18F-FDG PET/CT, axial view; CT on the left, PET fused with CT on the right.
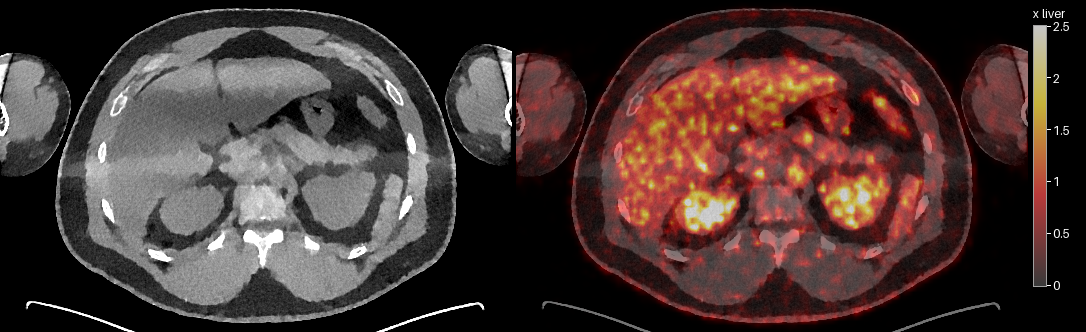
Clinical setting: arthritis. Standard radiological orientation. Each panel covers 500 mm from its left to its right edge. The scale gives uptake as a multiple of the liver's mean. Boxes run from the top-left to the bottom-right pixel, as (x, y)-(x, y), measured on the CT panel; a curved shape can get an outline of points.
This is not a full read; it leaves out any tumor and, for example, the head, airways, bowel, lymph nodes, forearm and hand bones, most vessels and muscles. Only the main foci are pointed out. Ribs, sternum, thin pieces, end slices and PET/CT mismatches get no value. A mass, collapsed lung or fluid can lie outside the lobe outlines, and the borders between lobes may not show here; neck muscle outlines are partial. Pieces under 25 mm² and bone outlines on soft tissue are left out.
The slice passes through the abdomen.
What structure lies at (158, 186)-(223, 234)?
Right kidney, about 2.1 x liver.
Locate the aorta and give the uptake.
At (267, 163)-(286, 185); about 1.5 x liver.
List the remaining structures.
Right humerus: (0, 104)-(8, 136)
Spleen: (375, 177)-(403, 231); about 1.0 x liver
Right paraspinal muscles: (164, 242)-(257, 300); about 0.2 x liver
Liver: (161, 61)-(331, 126) and (109, 118)-(212, 235); here 1.1 times the whole liver's mean
Pancreas: (261, 123)-(375, 163); about 0.7 x liver
Portal or splenic vein: (222, 138)-(249, 156) and (284, 140)-(295, 153); about 0.9 x liver
Left humerus: (505, 101)-(511, 125)
Left ribs: (386, 82)-(402, 104) and (408, 135)-(414, 154) and (398, 196)-(411, 221) and (303, 236)-(318, 249) and (348, 247)-(364, 258)
Right ribs: (111, 91)-(126, 115) and (98, 144)-(105, 161) and (103, 201)-(114, 223) and (209, 235)-(225, 249) and (149, 250)-(171, 261)
Left adrenal: (295, 161)-(306, 169)
Left kidney: (302, 169)-(377, 229); about 1.6 x liver
Stomach with its contents: (299, 97)-(334, 134); about 0.8 x liver
IVC: (219, 158)-(246, 176); about 0.6 x liver
Vertebrae (parts of two levels): (250, 184)-(278, 196) and (242, 229)-(252, 239) and (275, 229)-(283, 239) and outline (273, 233) (280, 238) (280, 242) (272, 243) (268, 247) (264, 256) (264, 265) (261, 266) (258, 246) (245, 242) (245, 238) (249, 235) (257, 235) (263, 240)
Left paraspinal muscles: (269, 241)-(354, 297); about 0.2 x liver
Increased uptake in or close to the left kidney lies at (321, 188)-(333, 201), (330, 204)-(337, 213) and (340, 184)-(353, 205); brightest of these: peak above the display maximum of 2.5 x liver. On PET there is increased uptake at (168, 199)-(175, 205), (169, 199)-(217, 227) and (174, 224)-(182, 229), in or next to the right kidney (brightest of these: peak above the display maximum of 2.5 x liver).